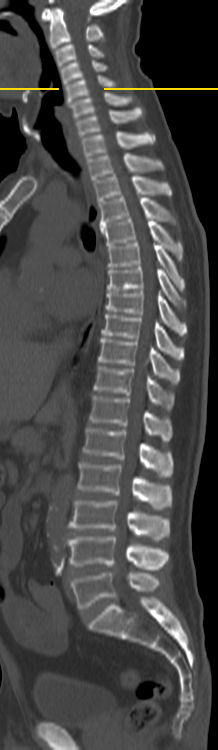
Sagittal CT along the spine; the yellow line, broken over the vertebra, marks the level of the next picture.
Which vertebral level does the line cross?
The line crosses the C5 vertebral body.
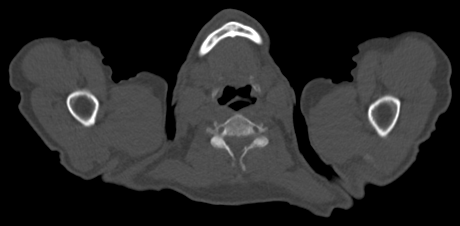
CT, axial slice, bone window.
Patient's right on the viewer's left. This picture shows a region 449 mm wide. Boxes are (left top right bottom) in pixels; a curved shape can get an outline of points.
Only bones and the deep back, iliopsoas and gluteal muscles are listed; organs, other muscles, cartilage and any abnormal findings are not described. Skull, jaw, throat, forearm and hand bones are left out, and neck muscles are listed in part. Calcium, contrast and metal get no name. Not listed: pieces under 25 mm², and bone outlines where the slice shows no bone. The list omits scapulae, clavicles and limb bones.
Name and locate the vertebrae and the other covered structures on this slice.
Labeled structures:
C5 vertebra: outline 237,114 252,123 262,123 267,129 258,133 254,125 251,134 225,134 222,139 234,160 227,149 212,145 214,135 206,129 214,129 214,121 222,124 and (240 137 268 169)
Left deep back muscles (part): (246 154 267 174)
Right deep back muscles (part): (212 161 224 173)